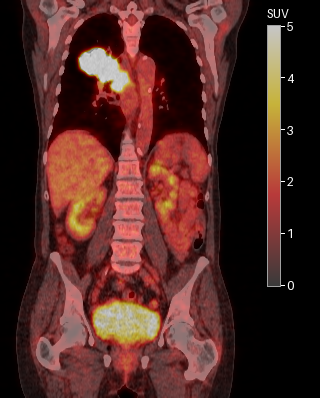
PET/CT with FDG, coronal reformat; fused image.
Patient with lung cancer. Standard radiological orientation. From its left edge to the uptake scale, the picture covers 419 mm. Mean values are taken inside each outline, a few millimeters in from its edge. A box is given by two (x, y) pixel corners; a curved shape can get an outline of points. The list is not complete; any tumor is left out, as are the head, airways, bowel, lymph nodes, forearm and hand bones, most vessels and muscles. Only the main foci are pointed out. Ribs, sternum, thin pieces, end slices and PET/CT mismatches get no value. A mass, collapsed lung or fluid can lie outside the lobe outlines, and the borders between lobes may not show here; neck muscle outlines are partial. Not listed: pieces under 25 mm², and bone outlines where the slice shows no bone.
The plane lies in the back part of the trunk.
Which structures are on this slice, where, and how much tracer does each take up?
[{"structure": "bladder", "location": "(103, 317)-(152, 341) and (147, 314)-(156, 316)", "uptake": "peak above the display maximum of SUV 5"}, {"structure": "left kidney", "location": "(147, 165)-(179, 219)", "uptake": "mean SUV 2.5"}, {"structure": "right kidney", "location": "(65, 186)-(106, 239)", "uptake": "mean SUV 2.8"}, {"structure": "liver", "location": "(46, 131)-(111, 215)", "uptake": "mean SUV 2.2"}, {"structure": "lower lobe of the left lung", "location": "(149, 62)-(206, 149)", "uptake": "mean SUV 0.4"}, {"structure": "lower lobe of the right lung", "location": "(49, 58)-(123, 159) and (107, 86)-(109, 91) and (108, 98)-(112, 100)", "uptake": "mean SUV 0.4"}, {"structure": "upper lobe of the left lung", "location": "(140, 17)-(196, 65)", "uptake": "mean SUV 0.3"}, {"structure": "upper lobe of the right lung", "location": "(68, 15)-(122, 57)", "uptake": "mean SUV 0.4"}, {"structure": "spleen", "location": "(160, 133)-(208, 181)", "uptake": "mean SUV 1.8"}, {"structure": "stomach with its contents", "location": "(154, 143)-(179, 164)", "uptake": "mean SUV 1.8"}, {"structure": "aorta", "location": "(135, 56)-(154, 153)", "uptake": "mean SUV 1.7"}, {"structure": "left iliac vein", "location": "outline (140, 268) (144, 268) (153, 278) (158, 292) (155, 292) (150, 286) (150, 283) (140, 275)"}, {"structure": "left paraspinal muscles", "location": "(138, 0)-(151, 10)"}, {"structure": "right paraspinal muscles", "location": "(111, 0)-(126, 8)", "uptake": "mean SUV 1.1"}, {"structure": "left gluteus maximus", "location": "(193, 390)-(202, 397)"}, {"structure": "right gluteus maximus", "location": "(48, 377)-(59, 397)", "uptake": "mean SUV 0.5"}, {"structure": "left gluteus medius", "location": "(199, 267)-(218, 335)", "uptake": "mean SUV 0.7"}, {"structure": "right gluteus medius", "location": "(32, 261)-(57, 339)", "uptake": "mean SUV 0.7"}, {"structure": "left gluteus minimus", "location": "(189, 289)-(204, 335)", "uptake": "mean SUV 0.8"}, {"structure": "right gluteus minimus", "location": "outline (60, 285) (62, 285) (64, 291) (63, 309) (57, 321) (57, 328) (49, 335) (46, 335) (56, 307)", "uptake": "mean SUV 0.8"}, {"structure": "left psoas muscle", "location": "(143, 188)-(165, 271)", "uptake": "mean SUV 0.7"}, {"structure": "left iliopsoas muscle", "location": "(166, 265)-(191, 296)", "uptake": "mean SUV 0.7"}, {"structure": "right psoas muscle", "location": "(87, 188)-(114, 262)", "uptake": "mean SUV 0.8"}, {"structure": "right iliopsoas muscle", "location": "(62, 259)-(88, 290)", "uptake": "mean SUV 0.8"}, {"structure": "left iliac bone and acetabulum", "location": "outline (201, 255) (207, 259) (207, 262) (193, 280) (188, 297) (187, 313) (193, 324) (192, 326) (177, 324) (173, 328) (166, 329) (163, 334) (163, 344) (159, 346) (158, 342) (168, 314) (170, 300) (191, 277) (197, 264) (197, 259)", "uptake": "mean SUV 1.0"}, {"structure": "left ischiopubic ramus", "location": "(141, 355)-(148, 367)"}, {"structure": "right iliac bone and acetabulum", "location": "outline (52, 252) (59, 253) (59, 260) (64, 273) (80, 293) (82, 313) (92, 336) (92, 344) (88, 343) (87, 336) (85, 337) (78, 326) (73, 324) (63, 326) (60, 324) (60, 317) (64, 311) (66, 299) (66, 287) (58, 268) (50, 258) (50, 253)", "uptake": "mean SUV 0.9"}, {"structure": "right ischiopubic ramus", "location": "(103, 355)-(109, 365)"}, {"structure": "sacrum", "location": "(111, 263)-(139, 273)", "uptake": "mean SUV 1.5"}, {"structure": "left clavicle", "location": "(186, 0)-(206, 12)", "uptake": "mean SUV 0.7"}, {"structure": "right clavicle", "location": "(65, 0)-(83, 8)"}, {"structure": "left femur", "location": "(167, 323)-(217, 380)", "uptake": "mean SUV 0.6"}, {"structure": "right femur", "location": "(36, 321)-(85, 371)", "uptake": "mean SUV 0.5"}, {"structure": "left humerus", "location": "(210, 6)-(225, 23)", "uptake": "mean SUV 0.4"}, {"structure": "right humerus", "location": "(40, 0)-(57, 18)", "uptake": "mean SUV 0.4"}, {"structure": "left scapula", "location": "outline (191, 11) (196, 15) (202, 11) (207, 11) (209, 18) (216, 26) (216, 31) (212, 38) (217, 83) (216, 91) (214, 89) (213, 73) (205, 52) (204, 38) (198, 28) (188, 22) (188, 13) and (207, 0)-(221, 8)", "uptake": "mean SUV 0.7"}, {"structure": "right scapula", "location": "(48, 6)-(78, 52) and (44, 73)-(45, 85)", "uptake": "mean SUV 0.8"}, {"structure": "vertebrae (parts of 12 levels)", "location": "(127, 2)-(135, 10) and (110, 6)-(116, 12) and (146, 8)-(151, 14) and (119, 11)-(142, 18) and (122, 19)-(140, 37) and (124, 38)-(139, 50) and (127, 51)-(137, 57) and (122, 131)-(132, 142) and (119, 145)-(137, 159) and (117, 161)-(140, 177) and (115, 180)-(142, 196) and (113, 201)-(143, 219) and (113, 222)-(142, 239) and (111, 240)-(141, 260)", "uptake": "mean SUV 1.7"}, {"structure": "right ribs", "location": "(74, 19)-(82, 27) and (118, 21)-(121, 25) and (65, 36)-(71, 44) and (62, 51)-(67, 59) and (60, 66)-(63, 74) and (56, 84)-(61, 95) and (53, 103)-(57, 115) and (48, 126)-(51, 136) and (44, 152)-(45, 162) and (44, 191)-(47, 198)"}, {"structure": "left ribs", "location": "(140, 21)-(144, 27) and (176, 21)-(185, 29) and (190, 39)-(196, 48) and (197, 56)-(201, 65) and (200, 75)-(204, 82) and (201, 92)-(205, 100) and (201, 109)-(204, 119) and (204, 128)-(207, 138) and (208, 154)-(210, 164) and (205, 191)-(208, 198)"}]
On PET there is increased uptake at (94, 304)-(157, 337), in or next to the bladder (peak above the display maximum of SUV 5).
An area of increased uptake lies in the chest, right of the midline, next to the upper lobe of the right lung and the lower lobe of the right lung, covering (78, 47)-(129, 91); peak above the display maximum of SUV 5.